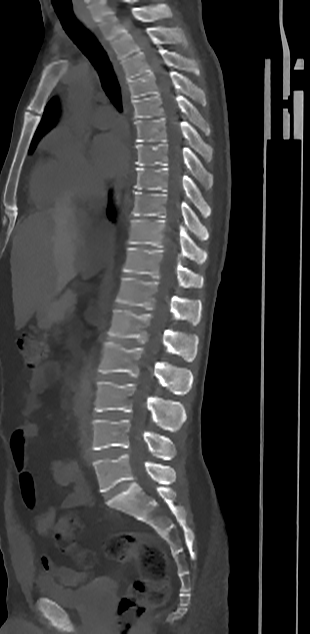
Sagittal CT following the curve of the spine, bone window.
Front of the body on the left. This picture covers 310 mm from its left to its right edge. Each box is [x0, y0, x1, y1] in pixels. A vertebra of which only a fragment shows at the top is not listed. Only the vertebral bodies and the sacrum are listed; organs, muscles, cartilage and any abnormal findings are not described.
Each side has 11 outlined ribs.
Numbering runs down from C1 and counts 12 vertebrae as thoracic, with or without ribs. That leaves five lumbar vertebrae above the sacrum. Other ways of numbering can give other names.
C7: [90, 0, 109, 19] (only partly shown). T1: [102, 16, 121, 36]. T2 at [113, 33, 136, 55]. The T3 vertebra is at [123, 53, 148, 75]. T4 at [129, 72, 156, 95]. The T5 vertebra is at [133, 95, 162, 115]. T6 at [136, 118, 165, 139]. T7: [138, 142, 167, 162]. T8: [138, 168, 167, 188]. The T9 vertebra is at [135, 192, 165, 215]. The T10 vertebra is at [130, 218, 164, 245]. T11 at [126, 246, 161, 275]. The T12 vertebra is at [118, 276, 156, 307]. L1 at [110, 308, 149, 341]. L2 at [99, 342, 140, 374]. L3: [96, 380, 134, 409]. The L4 vertebra is at [93, 420, 129, 449]. L5: [94, 456, 131, 489]. The sacrum and coccyx are at [107, 480, 196, 623].